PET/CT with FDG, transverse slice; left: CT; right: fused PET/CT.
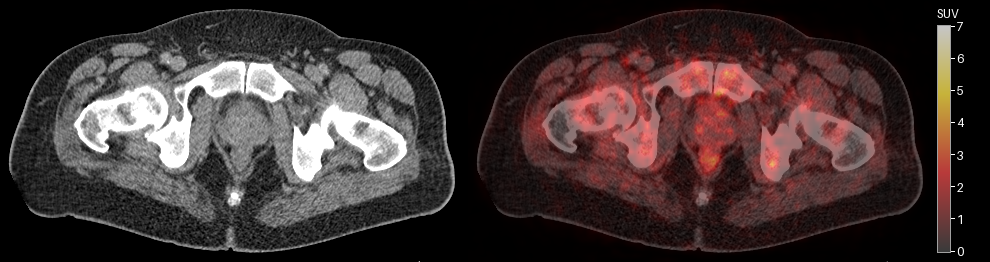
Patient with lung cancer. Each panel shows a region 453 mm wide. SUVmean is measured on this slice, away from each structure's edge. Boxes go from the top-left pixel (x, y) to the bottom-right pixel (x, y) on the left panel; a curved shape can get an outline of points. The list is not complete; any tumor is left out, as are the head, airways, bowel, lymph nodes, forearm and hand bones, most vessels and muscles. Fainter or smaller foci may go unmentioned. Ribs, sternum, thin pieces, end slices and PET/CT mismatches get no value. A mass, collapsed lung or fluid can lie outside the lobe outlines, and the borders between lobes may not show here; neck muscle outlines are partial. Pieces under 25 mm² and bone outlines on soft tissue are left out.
The slice passes through the pelvis.
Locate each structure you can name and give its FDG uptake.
[{"structure": "left femoral artery", "location": "(319, 64) to (327, 74)"}, {"structure": "right femoral artery", "location": "(161, 53) to (170, 63)"}, {"structure": "left femoral vein", "location": "(305, 66) to (318, 78)"}, {"structure": "right femoral vein", "location": "(170, 56) to (186, 69)"}, {"structure": "left gluteus maximus", "location": "(261, 173) to (406, 225)", "uptake": "SUVmean about 0.7"}, {"structure": "right gluteus maximus", "location": "outline (67, 148) (74, 148) (98, 161) (128, 163) (180, 180) (199, 193) (209, 205) (210, 214) (206, 218) (195, 217) (175, 205) (76, 168) (65, 159)", "uptake": "SUVmean about 0.8"}, {"structure": "left iliopsoas", "location": "(331, 75) to (368, 109)", "uptake": "SUVmean about 1.1"}, {"structure": "right iliopsoas", "location": "(124, 61) to (156, 81)", "uptake": "SUVmean about 1.1"}, {"structure": "left ischium", "location": "(293, 127) to (332, 180)", "uptake": "SUVmean about 1.6"}, {"structure": "left pubic bone", "location": "(247, 64) to (292, 101)", "uptake": "SUVmean about 2.2"}, {"structure": "right acetabulum, ischium and pubic bone", "location": "outline (227, 61) (243, 62) (243, 88) (221, 97) (208, 94) (201, 85) (190, 90) (186, 99) (190, 115) (187, 157) (177, 168) (168, 168) (159, 157) (161, 150) (148, 140) (148, 135) (166, 127) (171, 119) (184, 117) (184, 107) (174, 94) (176, 87) (184, 86)", "uptake": "SUVmean about 1.9"}, {"structure": "coccyx or lowest sacrum", "location": "(228, 193) to (240, 205)"}, {"structure": "left femur", "location": "(319, 103) to (406, 171)", "uptake": "SUVmean about 0.8"}, {"structure": "right femur", "location": "(75, 85) to (167, 152)", "uptake": "SUVmean about 1.2"}]